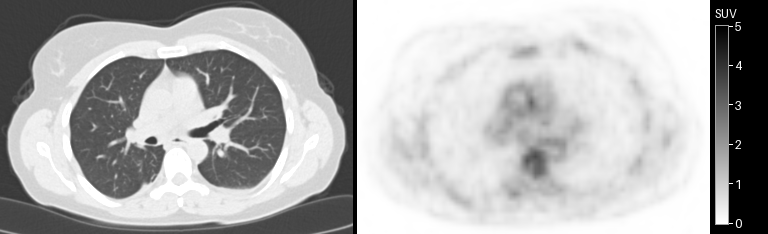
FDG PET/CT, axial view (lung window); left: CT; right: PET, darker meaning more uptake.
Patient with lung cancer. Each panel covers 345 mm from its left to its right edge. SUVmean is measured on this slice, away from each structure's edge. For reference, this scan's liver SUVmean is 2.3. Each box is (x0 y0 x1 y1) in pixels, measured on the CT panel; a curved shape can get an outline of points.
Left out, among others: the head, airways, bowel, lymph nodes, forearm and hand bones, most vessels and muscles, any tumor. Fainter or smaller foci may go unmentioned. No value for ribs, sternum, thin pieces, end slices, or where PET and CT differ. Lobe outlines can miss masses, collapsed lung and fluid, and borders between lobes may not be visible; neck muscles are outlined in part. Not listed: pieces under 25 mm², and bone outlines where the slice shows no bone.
Thoracic level.
[{"structure": "left lower lobe", "location": "(198 128 284 190)", "uptake": "SUVmean 0.5, well below the liver"}, {"structure": "right lower lobe", "location": "(133 145 164 193)", "uptake": "SUVmean 0.7, well below the liver"}, {"structure": "left upper lobe", "location": "(167 50 286 132)", "uptake": "SUVmean 0.4, well below the liver"}, {"structure": "right upper lobe", "location": "(70 56 164 198)", "uptake": "SUVmean 0.4, well below the liver"}, {"structure": "aorta", "location": "(148 90 170 109) and (187 139 207 161)", "uptake": "SUVmean 1.6, below the liver"}, {"structure": "pulmonary artery", "location": "outline 181,77 187,77 195,84 193,109 178,116 157,135 134,138 142,127 170,115 174,80 and (216 130 227 141)", "uptake": "SUVmean 1.5, below the liver"}, {"structure": "left deep back muscles", "location": "(185 193 213 209)", "uptake": "SUVmean 0.8"}, {"structure": "right deep back muscles", "location": "(144 193 177 212)", "uptake": "SUVmean 0.8"}, {"structure": "left scapula", "location": "(281 135 317 181)"}, {"structure": "right scapula", "location": "(37 142 74 189)"}, {"structure": "sternum", "location": "(158 46 185 57)"}, {"structure": "vertebrae (parts of two levels)", "location": "outline 173,148 180,148 189,157 190,175 188,178 178,170 170,177 170,183 180,187 192,180 204,185 207,193 187,189 181,193 165,190 158,198 150,195 168,181 164,160 and (178 197 181 206)", "uptake": "SUVmean 2.9"}, {"structure": "right ribs", "location": "(88 53 123 78) and (62 104 70 126) and (64 136 70 159) and (79 176 120 206)"}, {"structure": "left ribs", "location": "(221 42 249 58) and (275 77 286 98) and (287 110 292 132) and (258 150 286 193)"}]